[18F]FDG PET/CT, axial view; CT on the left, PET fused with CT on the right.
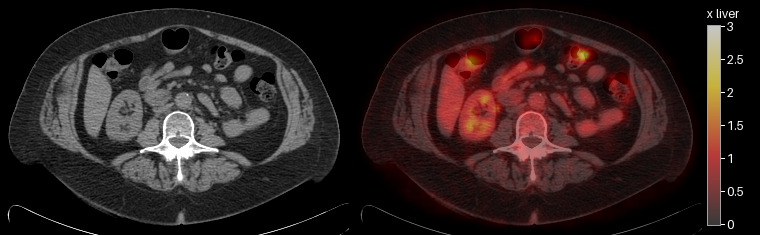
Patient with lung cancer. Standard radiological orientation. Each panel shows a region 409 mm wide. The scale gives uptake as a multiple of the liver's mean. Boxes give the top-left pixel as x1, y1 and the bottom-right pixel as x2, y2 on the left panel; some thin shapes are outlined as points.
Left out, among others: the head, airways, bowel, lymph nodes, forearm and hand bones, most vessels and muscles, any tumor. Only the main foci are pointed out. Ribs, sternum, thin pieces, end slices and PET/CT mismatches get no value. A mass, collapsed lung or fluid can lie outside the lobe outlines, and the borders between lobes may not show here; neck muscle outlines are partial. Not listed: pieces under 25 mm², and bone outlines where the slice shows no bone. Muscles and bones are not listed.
The slice passes through the abdomen.
Anatomy and uptake:
Right kidney: x1=106 y1=90 x2=142 y2=140; mean uptake 1.3 times the liver's
Liver: x1=83 y1=66 x2=111 y2=136; mean uptake on this slice 1.0 times the whole liver's mean
Aorta: x1=175 y1=93 x2=191 y2=108; mean uptake 0.9 times the liver's
Inferior vena cava: x1=156 y1=104 x2=170 y2=112
There is also increased uptake at x1=228 y1=52 x2=234 y2=57 (peak uptake 2.5 times the liver's mean), outside the named organs.